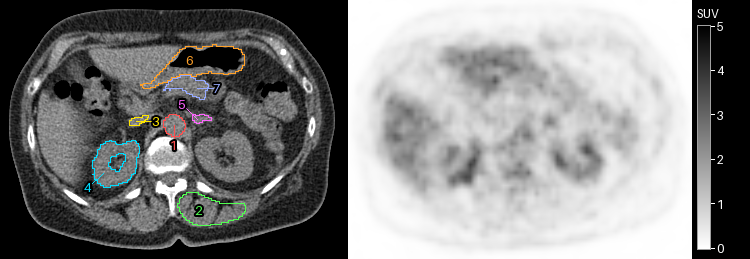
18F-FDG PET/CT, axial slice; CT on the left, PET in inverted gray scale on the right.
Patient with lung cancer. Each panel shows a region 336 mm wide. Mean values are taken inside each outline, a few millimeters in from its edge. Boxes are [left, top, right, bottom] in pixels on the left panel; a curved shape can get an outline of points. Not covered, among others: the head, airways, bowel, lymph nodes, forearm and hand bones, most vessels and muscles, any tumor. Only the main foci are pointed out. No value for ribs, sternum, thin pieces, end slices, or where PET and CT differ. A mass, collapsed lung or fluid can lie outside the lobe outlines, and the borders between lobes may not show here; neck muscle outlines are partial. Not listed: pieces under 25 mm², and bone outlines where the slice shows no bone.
The slice passes through the abdomen.
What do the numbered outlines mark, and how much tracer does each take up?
1: aorta, SUVmean about 1.8, below the liver
2: left deep back muscles, SUVmean about 0.6
3: inferior vena cava
4: right kidney, SUVmean about 2.4, similar to the liver
5: left adrenal gland
6: stomach, SUVmean about 1.0, below the liver
7: pancreas, SUVmean about 1.6, below the liver
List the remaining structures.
Gallbladder: [71, 66, 79, 76]
Left kidney: [196, 131, 253, 180]; SUVmean about 2.2, similar to the liver
Liver: [37, 92, 85, 182] and [89, 44, 179, 83]; SUVmean about 2.2
Portal and splenic vein: [126, 100, 147, 111] and [166, 89, 187, 96]
Right deep back muscles: [97, 195, 165, 230]; SUVmean about 0.7
Vertebrae (parts of two levels): [148, 137, 184, 154] and [154, 166, 181, 173] and outline 177,183 181,183 184,190 180,190 173,198 175,214 171,214 169,213 168,197 164,193 159,193 157,186 162,184 168,188 173,188
Right ribs: [28, 80, 38, 93] and [28, 124, 33, 147] and [63, 189, 85, 204] and [125, 189, 139, 197]
Left ribs: [303, 78, 312, 91] and [309, 117, 315, 134] and [262, 175, 282, 193] and [197, 182, 213, 191]